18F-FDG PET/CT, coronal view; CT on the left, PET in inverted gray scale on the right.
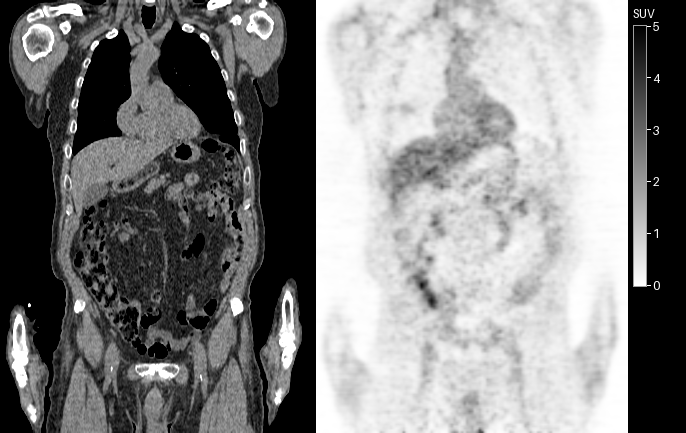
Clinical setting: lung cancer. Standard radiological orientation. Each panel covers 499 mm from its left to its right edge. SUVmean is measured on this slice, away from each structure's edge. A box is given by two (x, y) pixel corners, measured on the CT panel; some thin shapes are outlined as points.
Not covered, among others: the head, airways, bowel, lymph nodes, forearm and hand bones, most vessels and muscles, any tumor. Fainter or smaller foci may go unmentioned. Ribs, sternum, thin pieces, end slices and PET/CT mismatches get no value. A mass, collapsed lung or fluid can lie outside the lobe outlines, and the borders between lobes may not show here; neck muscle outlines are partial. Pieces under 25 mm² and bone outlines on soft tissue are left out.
The plane lies in the front part of the trunk.
On this slice:
Gallbladder: (82, 184)-(107, 207); SUVmean about 1.3, below the liver
Liver: (70, 137)-(170, 216); SUVmean about 2.4
Left lower lobe: (220, 133)-(238, 149)
Right lower lobe: (73, 131)-(107, 153); SUVmean about 0.3, well below the liver
Right middle lobe: (77, 97)-(123, 134); SUVmean about 0.5, well below the liver
Left upper lobe: (158, 22)-(236, 134); SUVmean about 0.4, well below the liver
Right upper lobe: (80, 30)-(129, 100); SUVmean about 0.4, well below the liver
Pancreas: (143, 174)-(168, 194); SUVmean about 1.6, below the liver
Stomach: (112, 161)-(158, 192) and (171, 141)-(199, 162); SUVmean about 1.2, below the liver
Right thyroid lobe: (135, 0)-(138, 3)
Myocardium: (157, 103)-(201, 138); SUVmean about 2.3, similar to the liver
Right atrium: (116, 96)-(140, 134); SUVmean about 1.4, below the liver
Left ventricle: (169, 109)-(196, 134); SUVmean about 1.7, below the liver
Right ventricle: (136, 97)-(172, 140); SUVmean about 1.6, below the liver
Aorta: (129, 45)-(159, 108); SUVmean about 1.6, below the liver
Left external iliac or femoral artery: (195, 341)-(205, 374); SUVmean about 1.4, below the liver
Right external iliac or femoral artery: (104, 343)-(114, 374); SUVmean about 1.4, below the liver
Left external iliac or femoral vein: (192, 352)-(201, 374)
Right external iliac or femoral vein: (113, 352)-(118, 372)
Pulmonary artery: (149, 79)-(171, 98); SUVmean about 1.5, below the liver
Left iliopsoas: (209, 311)-(231, 368); SUVmean about 0.6
Right iliopsoas: (80, 317)-(103, 366); SUVmean about 0.6
Left pubic bone: (157, 364)-(178, 378); SUVmean about 0.7
Left ilium: (230, 296)-(242, 314); SUVmean about 0.9
Right pubic bone near the pubic tubercle: (135, 364)-(154, 376); SUVmean about 0.6
Right ilium: (74, 298)-(83, 312)
Left clavicle: (207, 0)-(229, 10); SUVmean about 0.6
Right clavicle: (43, 4)-(81, 18); SUVmean about 0.7
Left humerus: (247, 9)-(273, 40); SUVmean about 0.5
Right humerus: (23, 21)-(53, 61); SUVmean about 0.6
Left scapula: (232, 15)-(240, 23) and (260, 0)-(265, 8)
Right scapula: (27, 9)-(43, 23) and (60, 21)-(69, 35); SUVmean about 1.1
Vertebra: (146, 0)-(154, 1)
Right ribs: (106, 28)-(116, 38) and (91, 41)-(97, 50) and (83, 58)-(89, 66) and (77, 77)-(82, 85) and (71, 99)-(76, 108) and (70, 122)-(76, 132) and (65, 144)-(70, 156) and (63, 174)-(70, 186)
Left ribs: (182, 24)-(193, 31) and (200, 34)-(208, 42) and (211, 51)-(217, 59) and (221, 69)-(227, 80) and (227, 90)-(232, 100) and (235, 112)-(240, 125) and (240, 139)-(243, 153) and (244, 167)-(249, 181)